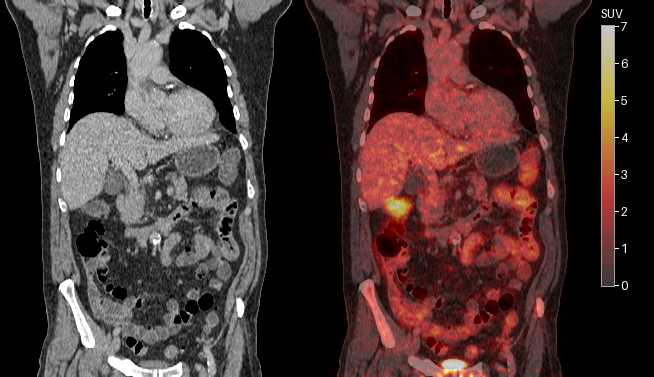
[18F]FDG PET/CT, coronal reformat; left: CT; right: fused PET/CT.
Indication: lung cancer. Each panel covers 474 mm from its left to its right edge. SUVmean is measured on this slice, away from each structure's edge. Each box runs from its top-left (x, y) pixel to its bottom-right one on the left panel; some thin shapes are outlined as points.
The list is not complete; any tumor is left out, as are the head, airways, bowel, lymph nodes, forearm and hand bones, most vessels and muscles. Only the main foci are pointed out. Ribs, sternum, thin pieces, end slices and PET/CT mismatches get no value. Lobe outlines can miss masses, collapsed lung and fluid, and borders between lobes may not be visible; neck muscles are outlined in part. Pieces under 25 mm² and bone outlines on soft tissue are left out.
The plane lies in the middle of the trunk.
[{"structure": "urinary bladder", "location": "(139, 360) to (167, 367)", "uptake": "peak above SUV 7, the top of the scale"}, {"structure": "gallbladder", "location": "(104, 173) to (119, 194)", "uptake": "SUVmean 0.7, well below the liver"}, {"structure": "liver", "location": "outline (92, 113) (111, 113) (126, 118) (130, 120) (132, 126) (154, 141) (199, 139) (208, 133) (213, 133) (218, 138) (210, 142) (204, 142) (203, 140) (202, 142) (188, 143) (177, 151) (159, 158) (153, 164) (146, 164) (143, 168) (134, 168) (123, 158) (108, 158) (105, 175) (103, 176) (103, 185) (98, 194) (78, 207) (70, 209) (61, 188) (61, 152) (73, 124) (83, 116)", "uptake": "SUVmean 2.3"}, {"structure": "right lower lobe", "location": "outline (95, 101) (114, 101) (115, 103) (121, 103) (122, 108) (120, 112) (116, 113) (108, 110) (93, 110) (92, 112) (84, 113) (73, 122) (68, 130) (73, 105) (94, 103)", "uptake": "SUVmean 0.5, well below the liver"}, {"structure": "right middle lobe", "location": "(73, 83) to (125, 104)", "uptake": "SUVmean 0.5, well below the liver"}, {"structure": "left upper lobe", "location": "(169, 30) to (234, 130)", "uptake": "SUVmean 0.4, well below the liver"}, {"structure": "right upper lobe", "location": "(74, 30) to (126, 85)", "uptake": "SUVmean 0.4, well below the liver"}, {"structure": "pancreas", "location": "(118, 186) to (144, 224) and (168, 173) to (186, 200)", "uptake": "SUVmean 1.9, below the liver"}, {"structure": "stomach", "location": "(175, 141) to (218, 175)", "uptake": "SUVmean 0.6, well below the liver"}, {"structure": "left thyroid lobe", "location": "(150, 0) to (158, 22)"}, {"structure": "right thyroid lobe", "location": "(134, 0) to (142, 8)"}, {"structure": "myocardium", "location": "outline (182, 86) (197, 88) (204, 92) (213, 103) (215, 109) (213, 123) (204, 132) (199, 134) (175, 134) (165, 127) (162, 111) (167, 114) (175, 126) (185, 129) (201, 128) (209, 117) (209, 109) (206, 103) (194, 93) (171, 95)", "uptake": "SUVmean 1.4, below the liver"}, {"structure": "right atrium", "location": "(124, 88) to (162, 132)", "uptake": "SUVmean 1.7, below the liver"}, {"structure": "left ventricle", "location": "(161, 94) to (208, 128)", "uptake": "SUVmean 1.6, below the liver"}, {"structure": "aorta", "location": "(134, 43) to (161, 82) and (145, 90) to (160, 102) and (150, 234) to (159, 243)", "uptake": "SUVmean 1.6, below the liver"}, {"structure": "left iliac or femoral artery", "location": "(204, 345) to (214, 374)"}, {"structure": "right iliac or femoral artery", "location": "(113, 328) to (119, 335)"}, {"structure": "left iliac or femoral vein", "location": "(200, 368) to (205, 376)"}, {"structure": "right iliac or femoral vein", "location": "(112, 336) to (119, 352)"}, {"structure": "portal and splenic vein", "location": "(112, 159) to (138, 188) and (167, 188) to (173, 194)", "uptake": "SUVmean 1.7, below the liver"}, {"structure": "pulmonary artery", "location": "(148, 68) to (168, 83)", "uptake": "SUVmean 1.4, below the liver"}, {"structure": "right gluteus medius", "location": "(52, 308) to (64, 350)", "uptake": "SUVmean 0.8"}, {"structure": "right gluteus minimus", "location": "(66, 304) to (76, 346)", "uptake": "SUVmean 0.8"}, {"structure": "left iliopsoas", "location": "(226, 326) to (229, 342)"}, {"structure": "right iliopsoas", "location": "outline (82, 309) (91, 317) (94, 323) (98, 324) (108, 334) (111, 341) (110, 352) (100, 356) (95, 366) (94, 376) (79, 376) (79, 369) (92, 363) (92, 347) (94, 344) (92, 332) (85, 322)", "uptake": "SUVmean 1.1"}, {"structure": "left hip bone", "location": "(159, 362) to (181, 376) and (236, 298) to (243, 316)", "uptake": "SUVmean 2.2 away from the focus"}, {"structure": "right hip bone", "location": "outline (65, 279) (72, 281) (74, 299) (93, 339) (92, 346) (82, 344) (73, 309) (64, 294) (58, 290) (60, 283) and (108, 356) to (156, 376)", "uptake": "SUVmean 2.3"}, {"structure": "left clavicle", "location": "(171, 6) to (185, 18)", "uptake": "SUVmean 0.8"}, {"structure": "right clavicle", "location": "(106, 6) to (120, 16)", "uptake": "SUVmean 0.5"}, {"structure": "right ribs", "location": "(99, 26) to (115, 33) and (85, 38) to (93, 46) and (74, 58) to (79, 67) and (70, 77) to (73, 85) and (69, 94) to (72, 104) and (64, 109) to (69, 119) and (60, 131) to (64, 143) and (57, 169) to (59, 181) and (59, 199) to (64, 209)"}, {"structure": "left ribs", "location": "(179, 23) to (192, 29) and (202, 32) to (210, 40) and (217, 49) to (224, 57) and (224, 66) to (230, 76) and (226, 86) to (231, 97) and (233, 107) to (238, 119) and (240, 135) to (246, 147) and (247, 180) to (253, 196)"}]
Focal uptake over the left hip bone, at (170, 373) to (172, 376): peak SUV 6.1 in this picture.
Further areas of uptake in the abdomen or pelvis: (87, 197) to (109, 215); peak SUV 6.8 in this picture.